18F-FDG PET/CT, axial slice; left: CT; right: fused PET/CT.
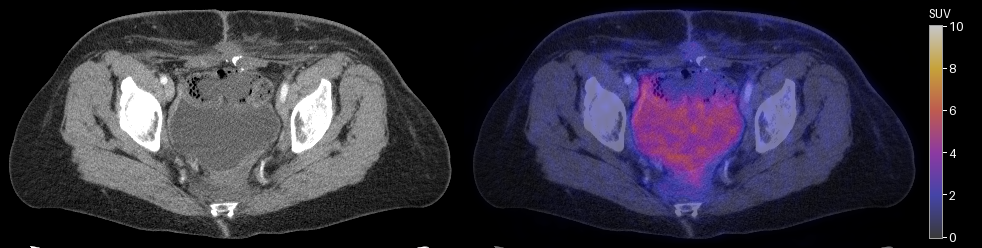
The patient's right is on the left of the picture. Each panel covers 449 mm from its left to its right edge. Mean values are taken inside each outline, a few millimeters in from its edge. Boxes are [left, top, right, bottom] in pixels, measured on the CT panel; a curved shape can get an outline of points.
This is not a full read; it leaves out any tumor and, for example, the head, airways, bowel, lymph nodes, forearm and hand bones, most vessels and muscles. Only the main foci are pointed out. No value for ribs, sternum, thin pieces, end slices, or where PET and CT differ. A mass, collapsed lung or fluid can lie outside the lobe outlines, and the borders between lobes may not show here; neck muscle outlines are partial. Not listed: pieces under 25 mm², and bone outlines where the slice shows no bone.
Pelvis.
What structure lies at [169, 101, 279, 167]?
Bladder, SUV up to 5.7 here.
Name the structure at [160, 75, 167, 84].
Right external iliac or femoral artery.
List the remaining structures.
Right iliac bone and acetabulum: [120, 77, 162, 150]; mean SUV 1.1
Right gluteus minimus: outline 101,80 107,82 111,110 131,141 115,136 98,116 95,91; mean SUV 0.9
Left gluteus minimus: outline 345,77 353,82 350,116 334,139 317,148 339,108 340,82; mean SUV 0.9
Left gluteus maximus: [254, 148, 378, 211]; mean SUV 0.8
Right gluteus maximus: outline 72,140 148,166 193,200 199,210 186,215 158,207 120,188 92,181 75,164; mean SUV 0.8
Right gluteus medius: [65, 80, 107, 147]; mean SUV 0.8
Coccyx or lowest sacrum: [211, 203, 236, 216]
Left external iliac vein: [277, 99, 287, 116]
Left external iliac artery: [280, 82, 288, 99]
Left iliac bone and acetabulum: [291, 79, 331, 151]; mean SUV 1.3
Right iliopsoas muscle: [114, 57, 162, 99]; mean SUV 1.3
Left iliopsoas muscle: [288, 57, 341, 102]; mean SUV 1.1
Right external iliac or femoral vein: [165, 82, 174, 98]
Left gluteus medius: [322, 80, 382, 154]; mean SUV 1.0
On PET there is increased uptake at [171, 84, 273, 172], in or next to the bladder (SUV up to 5.7 here).